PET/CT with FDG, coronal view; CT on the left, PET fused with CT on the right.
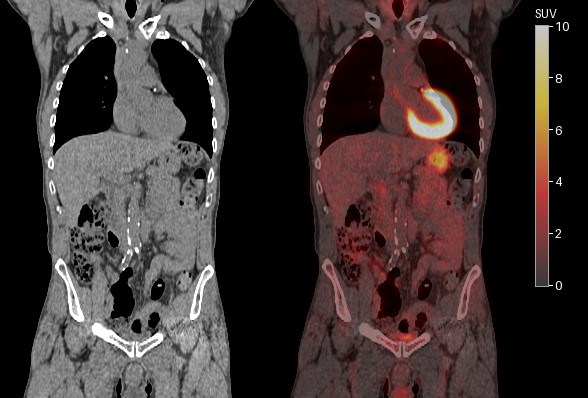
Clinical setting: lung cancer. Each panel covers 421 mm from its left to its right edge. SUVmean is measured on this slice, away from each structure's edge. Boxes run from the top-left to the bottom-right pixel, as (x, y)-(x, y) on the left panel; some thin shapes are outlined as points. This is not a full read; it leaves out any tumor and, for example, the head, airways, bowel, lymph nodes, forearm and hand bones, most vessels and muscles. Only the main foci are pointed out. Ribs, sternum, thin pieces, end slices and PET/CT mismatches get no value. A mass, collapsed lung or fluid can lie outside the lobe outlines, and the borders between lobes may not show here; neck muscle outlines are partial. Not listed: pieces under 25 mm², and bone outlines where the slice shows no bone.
The plane lies in the middle of the trunk.
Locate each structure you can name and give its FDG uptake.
The urinary bladder is at (120, 330)-(149, 341), peak SUV 4.9 in this picture. Liver, (54, 133)-(171, 226), SUVmean about 1.4. The left lower lobe is at (181, 126)-(211, 155), SUVmean about 0.3, well below the liver. Right lower lobe, (54, 122)-(109, 149), SUVmean about 0.3, well below the liver. Right middle lobe, (56, 92)-(114, 123), SUVmean about 0.4, well below the liver. The left upper lobe is at (151, 39)-(210, 129), SUVmean about 0.5, well below the liver. Right upper lobe (59, 36)-(114, 102): SUVmean about 0.4, well below the liver. Pancreas (146, 165)-(170, 183): SUVmean about 2.0, above the liver. Stomach (157, 146)-(180, 172): SUVmean about 5.1, well above the liver. The left thyroid lobe is at (134, 6)-(145, 20). Right thyroid lobe (116, 2)-(129, 20): SUVmean about 2.1, above the liver. Myocardium, outline (157, 96) (167, 96) (173, 99) (185, 116) (185, 129) (177, 138) (172, 140) (157, 138) (148, 134) (141, 127) (142, 115) (151, 130) (164, 135) (171, 135) (181, 127) (181, 118) (175, 109) (164, 100) (156, 100), over SUV 10, where the scale ends. The right atrium is at (112, 94)-(139, 132), SUVmean about 0.9, below the liver. Left ventricle (142, 99)-(180, 134): SUVmean about 5.3, well above the liver. Aorta, (122, 49)-(149, 104) and (128, 191)-(138, 245), SUVmean about 1.1, below the liver. The left common iliac artery is at (134, 244)-(140, 258). Left external iliac artery: (162, 304)-(167, 311). Right iliac artery at (118, 246)-(133, 269). The right external iliac artery is at (104, 306)-(106, 309). Left external iliac or femoral vein at (162, 310)-(167, 324). Right external iliac or femoral vein: (103, 310)-(108, 318). The inferior vena cava is at (113, 182)-(125, 243). Portal and splenic vein at (99, 171)-(116, 177). The pulmonary artery is at (137, 66)-(156, 85), SUVmean about 1.3, similar to the liver. The left gluteus medius is at (207, 295)-(216, 316). Right gluteus medius, (47, 285)-(58, 311), SUVmean about 0.5. Left gluteus minimus, (201, 283)-(211, 318), SUVmean about 1.2. Right gluteus minimus, (57, 276)-(66, 316), SUVmean about 0.7. Left iliopsoas (169, 276)-(197, 352): SUVmean about 0.7. Right iliopsoas (71, 270)-(105, 320) and (66, 338)-(84, 354): SUVmean about 0.6. Left hip bone, outline (207, 265) (213, 267) (213, 273) (203, 283) (198, 313) (194, 318) (190, 318) (195, 287), SUVmean about 1.4. Left pubic bone, (135, 332)-(163, 358), SUVmean about 1.7. The right ilium is at outline (59, 257) (62, 259) (72, 283) (83, 315) (82, 322) (73, 318) (70, 313) (67, 285) (54, 266), SUVmean about 1.4. Right acetabulum and pubic bone outline (95, 321) (106, 329) (112, 330) (125, 342) (131, 342) (133, 344) (133, 356) (128, 356) (116, 344) (95, 335) (91, 329) (91, 325): SUVmean about 1.8. The left clavicle is at (139, 15)-(158, 38), SUVmean about 1.0. Right clavicle, (98, 11)-(112, 27), SUVmean about 0.3. Right ribs: (92, 32)-(105, 38) and (78, 47)-(83, 53) and (63, 66)-(67, 72) and (56, 83)-(61, 89) and (52, 98)-(58, 108) and (50, 115)-(55, 125) and (50, 133)-(53, 145) and (48, 158)-(51, 168) and (49, 180)-(53, 192) and (56, 207)-(59, 211). Left ribs at (157, 32)-(169, 38) and (182, 41)-(188, 50) and (198, 58)-(204, 67) and (207, 77)-(211, 83) and (211, 98)-(214, 108) and (212, 118)-(215, 127) and (212, 139)-(215, 151) and (207, 167)-(213, 181) and (206, 193)-(210, 204).
Increased uptake in or close to the urinary bladder lies at (135, 334)-(143, 339); peak SUV 4.9 in this picture.